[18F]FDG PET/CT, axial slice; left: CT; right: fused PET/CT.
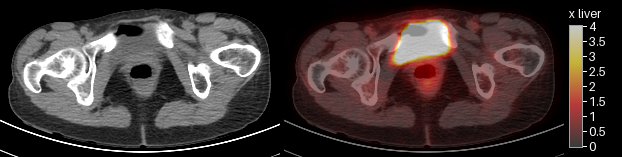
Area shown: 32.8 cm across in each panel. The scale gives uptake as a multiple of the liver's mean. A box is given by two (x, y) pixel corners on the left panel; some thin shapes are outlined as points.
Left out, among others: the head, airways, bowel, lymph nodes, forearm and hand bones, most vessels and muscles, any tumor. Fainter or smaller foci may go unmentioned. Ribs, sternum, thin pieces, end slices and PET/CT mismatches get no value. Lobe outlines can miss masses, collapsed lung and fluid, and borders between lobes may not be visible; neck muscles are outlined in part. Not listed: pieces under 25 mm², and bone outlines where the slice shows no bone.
The slice passes through the pelvis.
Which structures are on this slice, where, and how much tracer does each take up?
Outlined structures:
- Urinary bladder: (113, 31)-(161, 59); peak above 4 times the liver's mean, the top of the scale
- Right femoral artery: (80, 27)-(86, 33)
- Left femoral vein: (183, 22)-(190, 29)
- Right femoral vein: (85, 31)-(93, 37)
- Left gluteus maximus: (158, 83)-(239, 128); mean uptake 0.3 times the liver's
- Right gluteus maximus: (30, 93)-(128, 127); mean uptake 0.3 times the liver's
- Right gluteus medius: (19, 52)-(26, 66)
- Left iliopsoas: (199, 26)-(225, 43); mean uptake 0.3 times the liver's
- Right iliopsoas: (59, 28)-(80, 44); mean uptake 0.4 times the liver's
- Left ischium: (188, 64)-(210, 98); mean uptake 0.5 times the liver's
- Left superior pubic ramus: (156, 22)-(172, 47)
- Right acetabulum, superior pubic ramus and ischium: outline (110, 33) (116, 38) (116, 43) (110, 50) (101, 49) (96, 53) (93, 98) (90, 104) (82, 104) (67, 85) (89, 69) (89, 59) (83, 47); mean uptake 0.6 times the liver's
- Left femur: (210, 43)-(259, 76); mean uptake 0.3 times the liver's
- Right femur: (24, 48)-(86, 92); mean uptake 0.3 times the liver's
Increased uptake in or close to the urinary bladder lies at (108, 19)-(166, 65); peak above 4 times the liver's mean, the top of the scale.